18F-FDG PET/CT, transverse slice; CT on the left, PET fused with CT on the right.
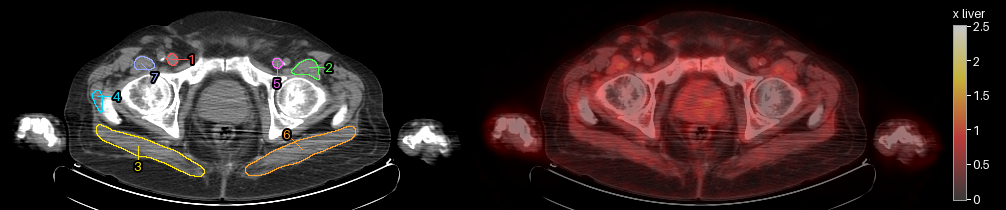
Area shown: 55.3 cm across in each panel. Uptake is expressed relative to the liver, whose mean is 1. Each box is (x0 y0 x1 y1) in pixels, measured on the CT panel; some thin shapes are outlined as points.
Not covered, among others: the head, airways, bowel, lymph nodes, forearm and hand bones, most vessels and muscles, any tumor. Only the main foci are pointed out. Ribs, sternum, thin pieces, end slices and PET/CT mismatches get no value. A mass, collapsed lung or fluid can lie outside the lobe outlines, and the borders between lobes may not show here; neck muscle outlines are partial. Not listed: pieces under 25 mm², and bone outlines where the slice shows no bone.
Pelvic level.
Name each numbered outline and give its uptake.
1: right femoral vein
2: left iliopsoas, mean uptake 0.8 times the liver's
3: right gluteus maximus, mean uptake 0.5 times the liver's
4: right gluteus medius
5: left femoral vein
6: left gluteus maximus, mean uptake 0.5 times the liver's
7: right iliopsoas, mean uptake 0.9 times the liver's
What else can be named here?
Left femoral artery: (283 58 290 65)
Right femoral artery: (157 52 164 60)
Left hip bone: outline 235,57 247,57 258,70 284,77 281,85 273,91 273,103 279,112 281,109 298,116 302,122 270,139 271,119 265,89 261,85 251,84 239,72 226,69 226,61; mean uptake 0.6 times the liver's
Right hip bone: outline 200,58 221,60 222,66 207,72 197,82 184,85 180,90 176,115 178,136 174,137 144,116 147,112 170,106 173,102 173,86 160,74 181,72; mean uptake 0.6 times the liver's
Left femur: (278 77 326 119) and (333 107 344 124); mean uptake 0.3 times the liver's
Right femur: (102 74 170 122); mean uptake 0.4 times the liver's